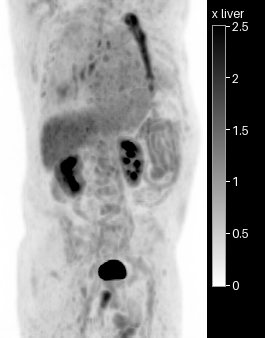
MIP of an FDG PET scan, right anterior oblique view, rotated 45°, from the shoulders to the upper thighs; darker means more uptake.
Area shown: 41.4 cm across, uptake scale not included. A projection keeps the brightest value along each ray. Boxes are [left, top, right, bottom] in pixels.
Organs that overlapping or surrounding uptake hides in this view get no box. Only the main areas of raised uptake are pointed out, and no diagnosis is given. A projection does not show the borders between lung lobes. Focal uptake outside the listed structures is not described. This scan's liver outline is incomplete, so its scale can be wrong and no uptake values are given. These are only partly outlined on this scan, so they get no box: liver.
[{"structure": "heart", "location": "[86, 49, 175, 105]"}, {"structure": "left kidney", "location": "[113, 134, 146, 188]"}, {"structure": "right kidney", "location": "[50, 149, 88, 198]"}, {"structure": "urinary bladder", "location": "[96, 259, 128, 283]"}]